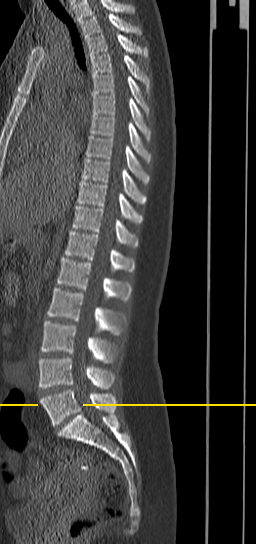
The yellow line on this side view shows where the following axial slice lies.
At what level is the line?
The line crosses the L5 vertebral body.
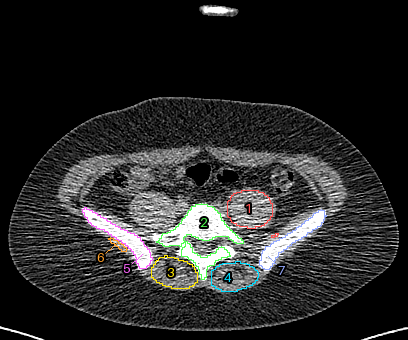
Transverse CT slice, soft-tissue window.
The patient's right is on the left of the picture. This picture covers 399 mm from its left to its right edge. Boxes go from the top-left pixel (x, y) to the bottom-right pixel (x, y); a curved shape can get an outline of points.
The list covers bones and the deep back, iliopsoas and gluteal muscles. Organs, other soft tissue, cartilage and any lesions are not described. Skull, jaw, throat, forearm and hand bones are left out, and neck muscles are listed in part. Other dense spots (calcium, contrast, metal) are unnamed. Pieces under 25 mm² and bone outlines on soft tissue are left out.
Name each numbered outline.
1: left psoas
2: L5 vertebra
3: right deep back muscles
4: left deep back muscles
5: right ilium
6: right gluteus medius
7: left ilium
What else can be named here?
Sacrum: (153, 235) to (160, 240)
Left gluteus medius: (284, 249) to (294, 257)
Right psoas: (130, 192) to (177, 226)
Right iliacus: (107, 213) to (137, 231)